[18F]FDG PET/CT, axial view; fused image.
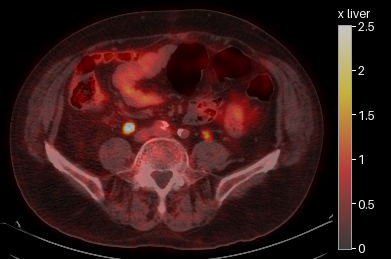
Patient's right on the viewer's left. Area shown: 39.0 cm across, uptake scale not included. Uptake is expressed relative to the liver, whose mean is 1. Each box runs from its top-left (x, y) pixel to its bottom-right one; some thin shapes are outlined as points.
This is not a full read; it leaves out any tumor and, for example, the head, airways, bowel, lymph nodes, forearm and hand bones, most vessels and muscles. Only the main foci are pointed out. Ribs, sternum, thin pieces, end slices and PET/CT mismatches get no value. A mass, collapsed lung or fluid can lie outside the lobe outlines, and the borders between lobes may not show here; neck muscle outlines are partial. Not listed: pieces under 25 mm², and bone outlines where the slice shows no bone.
Lower abdomen, at the iliac crests.
Outlined structures:
- Left common iliac artery: (177, 129) to (188, 138)
- Right common iliac artery: (154, 121) to (167, 129)
- Left common iliac vein: (152, 130) to (170, 136)
- Right common iliac vein: (134, 128) to (152, 142)
- Left deep back muscles: (169, 194) to (214, 229); mean uptake 0.3 times the liver's
- Right deep back muscles: (104, 191) to (156, 228); mean uptake 0.3 times the liver's
- Left gluteus medius: (234, 193) to (241, 196)
- Right gluteus medius: (64, 176) to (85, 196)
- Left psoas: (193, 141) to (225, 169); mean uptake 0.3 times the liver's
- Right psoas: (99, 139) to (131, 171); mean uptake 0.3 times the liver's
- Left ilium: outline (277, 150) (278, 157) (273, 168) (256, 173) (243, 181) (220, 202) (216, 199) (221, 180) (247, 169); mean uptake 0.4 times the liver's
- Right ilium: outline (47, 144) (73, 166) (96, 178) (103, 197) (96, 200) (82, 185) (57, 168) (47, 155); mean uptake 0.5 times the liver's
- Vertebra: outline (157, 138) (175, 140) (186, 153) (189, 167) (204, 171) (192, 183) (185, 182) (180, 185) (174, 182) (164, 197) (162, 211) (159, 210) (160, 196) (152, 185) (137, 185) (119, 172) (133, 164) (147, 141); mean uptake 0.6 times the liver's
There is also increased uptake at (124, 123) to (133, 132) (peak above 2.5 times the liver's mean, the top of the scale), outside the named organs.